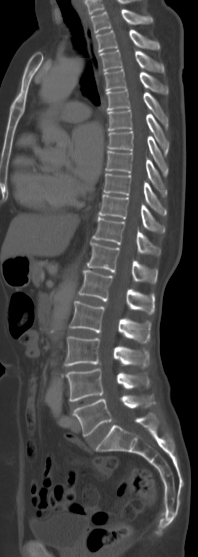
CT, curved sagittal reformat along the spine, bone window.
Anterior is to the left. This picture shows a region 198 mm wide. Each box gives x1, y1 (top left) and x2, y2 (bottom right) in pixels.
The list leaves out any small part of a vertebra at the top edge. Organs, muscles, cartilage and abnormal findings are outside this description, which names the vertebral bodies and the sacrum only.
C7 at x1=87 y1=0 x2=102 y2=11 (cut by the top edge). T1 at x1=93 y1=15 x2=108 y2=29. T2 at x1=98 y1=33 x2=116 y2=48. The T3 vertebra is at x1=101 y1=52 x2=120 y2=68. T4: x1=104 y1=72 x2=125 y2=89. T5: x1=107 y1=91 x2=128 y2=108. T6: x1=109 y1=111 x2=131 y2=128. T7 at x1=109 y1=132 x2=133 y2=149. T8 at x1=107 y1=152 x2=133 y2=171. T9: x1=104 y1=174 x2=130 y2=193. T10: x1=101 y1=195 x2=127 y2=216. The T11 vertebra is at x1=96 y1=220 x2=123 y2=242. T12 at x1=90 y1=246 x2=117 y2=270. L1: x1=81 y1=271 x2=110 y2=298. The L2 vertebra is at x1=71 y1=303 x2=102 y2=329. L3 at x1=65 y1=337 x2=99 y2=365. L4 at x1=67 y1=370 x2=102 y2=399. L5: x1=75 y1=400 x2=109 y2=434. Sacrum and coccyx: x1=96 y1=414 x2=183 y2=533.